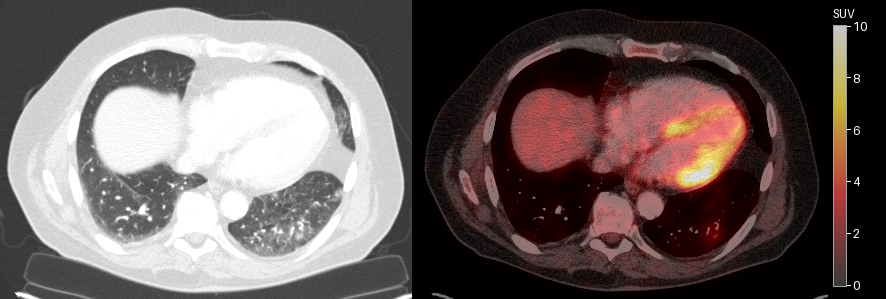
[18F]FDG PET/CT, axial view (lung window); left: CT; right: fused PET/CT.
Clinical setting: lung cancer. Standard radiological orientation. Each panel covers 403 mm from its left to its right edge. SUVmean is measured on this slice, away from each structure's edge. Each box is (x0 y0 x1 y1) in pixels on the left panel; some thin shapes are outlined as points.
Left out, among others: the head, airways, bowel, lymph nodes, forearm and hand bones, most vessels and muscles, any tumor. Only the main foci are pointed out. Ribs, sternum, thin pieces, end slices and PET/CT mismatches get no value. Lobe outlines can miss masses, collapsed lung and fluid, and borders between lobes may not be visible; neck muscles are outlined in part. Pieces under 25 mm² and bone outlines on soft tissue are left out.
Level of the lung bases and upper abdomen.
Liver, (96 89 178 170), mean SUV 2.5. Lower lobe of the left lung (228 169 343 255): mean SUV 0.7. Lower lobe of the right lung, outline 93,88 112,91 98,106 92,126 98,155 111,169 132,173 164,160 178,173 197,173 206,179 197,187 182,192 163,229 141,241 118,242 108,238 96,225 82,192 76,137 82,109, mean SUV 0.6. The middle lobe of the right lung is at (93 49 195 102), mean SUV 0.3. The upper lobe of the left lung is at outline 324,77 338,89 346,103 354,152 342,145 339,139 335,113 321,84 and (273 62 315 76). Heart muscle, outline 315,106 329,123 328,141 317,158 291,181 278,185 259,184 256,176 278,173 297,162 318,139 321,122 317,118 290,119 248,139 243,145 238,141 239,131 282,109, mean SUV 6.6. Left atrium, (219 149 254 178), mean SUV 1.7. Right atrium (185 93 234 162): mean SUV 2.0. The left ventricle is at (244 119 320 175), mean SUV 3.7. Right ventricle (221 77 315 133): mean SUV 1.8. The aorta is at (221 191 246 219), mean SUV 1.4. IVC at (178 153 201 172). Left paraspinal muscles (199 253 251 275): mean SUV 0.9. Right paraspinal muscles, (139 250 189 269), mean SUV 0.7. Right scapula: (44 171 61 203). The sternum is at (208 40 247 59). Vertebrae (parts of two levels) at (178 196 215 235) and (178 240 187 245) and (204 240 215 247) and (175 242 215 259). Right ribs at outline 141,42 143,50 119,59 105,68 97,78 91,79 96,69 105,60 and (68 113 78 142) and (70 168 81 207) and (167 227 177 243) and (98 236 124 253). The left ribs are at (315 62 323 73) and (350 105 358 136) and (344 163 355 190) and outline 338,216 337,224 326,239 311,253 295,261 309,250 313,240 325,229 325,226 and (214 226 246 258).